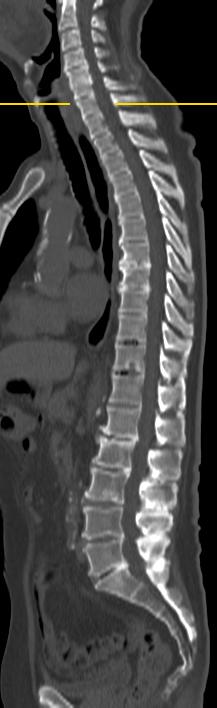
The yellow line on this side view shows where the following axial slice lies.
Level: C7.
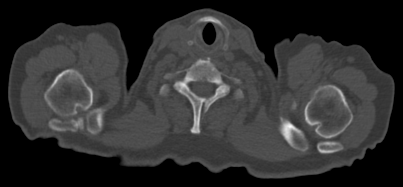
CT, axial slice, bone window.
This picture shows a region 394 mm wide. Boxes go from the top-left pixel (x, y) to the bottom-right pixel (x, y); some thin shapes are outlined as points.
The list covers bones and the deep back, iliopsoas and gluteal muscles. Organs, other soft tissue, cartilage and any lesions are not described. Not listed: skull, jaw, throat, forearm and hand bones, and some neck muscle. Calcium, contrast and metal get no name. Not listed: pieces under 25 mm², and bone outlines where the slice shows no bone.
[{"structure": "C7 vertebra", "location": "outline (207, 59) (219, 73) (241, 82) (220, 75) (229, 85) (229, 92) (211, 102) (206, 112) (204, 103) (201, 103) (200, 132) (194, 133) (191, 132) (193, 105) (174, 87) (174, 82) (183, 80) (187, 73) (179, 72) (170, 79) (164, 76) (187, 69) (197, 60)"}, {"structure": "part of T1", "location": "(161, 85) to (167, 95) and (234, 90) to (241, 98)"}, {"structure": "left clavicle", "location": "(279, 117) to (307, 149)"}, {"structure": "right clavicle", "location": "(87, 109) to (105, 133)"}, {"structure": "left humerus", "location": "(304, 84) to (352, 139)"}, {"structure": "right humerus", "location": "(44, 68) to (93, 118)"}, {"structure": "left scapula", "location": "(317, 140) to (341, 153)"}, {"structure": "right scapula", "location": "(49, 111) to (86, 131)"}, {"structure": "left deep back muscles (part)", "location": "(205, 103) to (232, 132)"}, {"structure": "right deep back muscles (part)", "location": "(164, 97) to (189, 125)"}]